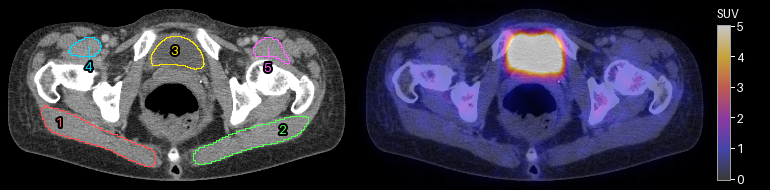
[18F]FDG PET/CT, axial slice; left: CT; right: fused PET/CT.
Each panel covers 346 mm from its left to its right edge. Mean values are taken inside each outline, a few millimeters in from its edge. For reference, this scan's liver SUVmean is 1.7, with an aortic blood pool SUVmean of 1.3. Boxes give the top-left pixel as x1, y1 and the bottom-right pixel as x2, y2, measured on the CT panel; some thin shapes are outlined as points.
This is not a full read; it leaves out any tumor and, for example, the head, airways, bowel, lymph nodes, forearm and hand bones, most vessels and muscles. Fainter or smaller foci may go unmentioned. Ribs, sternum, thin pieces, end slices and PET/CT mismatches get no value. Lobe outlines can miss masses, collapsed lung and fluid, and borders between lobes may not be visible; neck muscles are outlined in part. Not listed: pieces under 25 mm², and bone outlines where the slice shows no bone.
The slice passes through the pelvis.
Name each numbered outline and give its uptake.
1: right gluteus maximus, mean SUV 0.6
2: left gluteus maximus, mean SUV 0.6
3: bladder, peak above the display maximum of SUV 5
4: right iliopsoas muscle, mean SUV 0.6
5: left iliopsoas muscle, mean SUV 0.8
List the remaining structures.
Right femoral artery: x1=101 y1=34 x2=107 y2=41
Left femoral vein: x1=238 y1=39 x2=247 y2=44
Right femoral vein: x1=110 y1=37 x2=115 y2=44
Left acetabulum and ischium: x1=230 y1=77 x2=260 y2=124; mean SUV 1.3
Left superior pubic ramus: x1=196 y1=30 x2=218 y2=58
Right ischium: x1=93 y1=82 x2=121 y2=121; mean SUV 1.3
Right superior pubic ramus: x1=133 y1=30 x2=155 y2=59
Coccyx or lowest sacrum: x1=168 y1=148 x2=178 y2=161
Left femur: x1=246 y1=59 x2=314 y2=113; mean SUV 1.1
Right femur: x1=34 y1=62 x2=99 y2=102; mean SUV 0.9